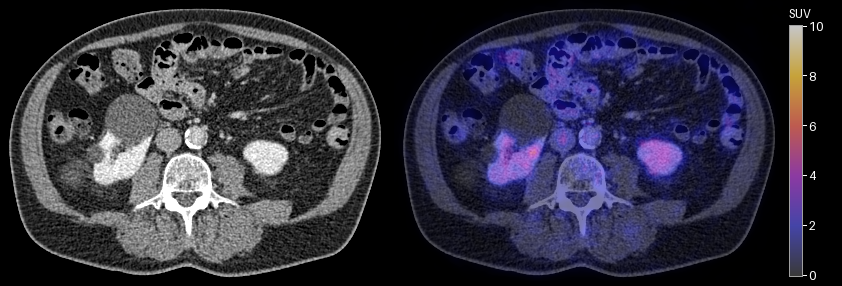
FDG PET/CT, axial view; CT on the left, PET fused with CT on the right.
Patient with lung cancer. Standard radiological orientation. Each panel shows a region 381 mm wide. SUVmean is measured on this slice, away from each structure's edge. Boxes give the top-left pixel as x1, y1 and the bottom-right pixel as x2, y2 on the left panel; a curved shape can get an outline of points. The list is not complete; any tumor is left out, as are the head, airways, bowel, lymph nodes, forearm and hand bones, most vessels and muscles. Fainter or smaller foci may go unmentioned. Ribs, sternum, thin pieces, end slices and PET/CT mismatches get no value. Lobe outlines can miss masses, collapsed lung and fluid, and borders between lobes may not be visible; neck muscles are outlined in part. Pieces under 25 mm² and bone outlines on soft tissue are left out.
Abdominal level.
The left kidney is at x1=243 y1=140 x2=287 y2=175, SUVmean 3.3. Right kidney, x1=90 y1=122 x2=149 y2=184, SUVmean 2.4. Aorta, x1=185 y1=126 x2=206 y2=148, SUVmean 2.1. Inferior vena cava x1=156 y1=128 x2=181 y2=151: SUVmean 2.4. The left deep back muscles are at x1=196 y1=208 x2=258 y2=259, SUVmean 0.8. Right deep back muscles x1=120 y1=211 x2=184 y2=258: SUVmean 0.8. The left psoas is at x1=213 y1=156 x2=244 y2=196, SUVmean 0.8. Right psoas x1=131 y1=154 x2=161 y2=201: SUVmean 1.0. Vertebra outline 180,154 192,154 206,163 210,172 210,190 235,203 219,201 214,205 208,201 206,207 197,208 190,219 190,233 182,214 170,210 164,201 159,203 159,207 153,204 136,207 159,195 168,162: SUVmean 1.5.
Increased uptake in or close to the right kidney lies at x1=135 y1=148 x2=142 y2=156; peak SUV 5.0 in this picture.